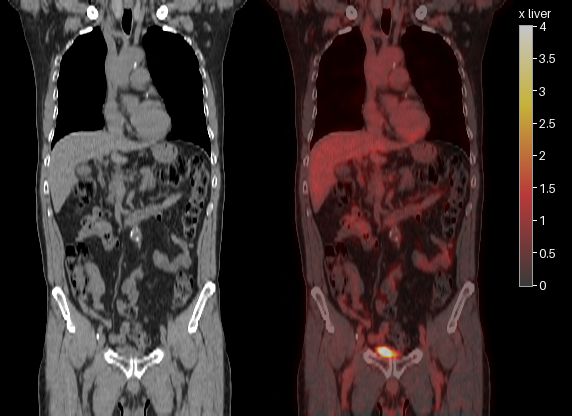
18F-FDG PET/CT, coronal reformat; left: CT; right: fused PET/CT.
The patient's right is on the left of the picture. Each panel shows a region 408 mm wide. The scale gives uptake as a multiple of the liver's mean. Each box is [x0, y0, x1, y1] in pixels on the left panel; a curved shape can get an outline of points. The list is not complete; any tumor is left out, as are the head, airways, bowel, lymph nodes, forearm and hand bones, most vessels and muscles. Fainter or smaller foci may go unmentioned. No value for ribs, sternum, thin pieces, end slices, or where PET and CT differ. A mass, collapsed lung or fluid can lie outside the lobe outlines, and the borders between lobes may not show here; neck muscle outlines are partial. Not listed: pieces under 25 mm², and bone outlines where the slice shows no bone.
The plane lies in the middle of the trunk.
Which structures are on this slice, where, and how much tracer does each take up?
The urinary bladder is at [117, 347, 142, 359], peak above 4 times the liver's mean, the top of the scale. The gallbladder is at [76, 163, 91, 174], mean uptake 0.5 times the liver's. Liver, outline 75,131 107,131 111,138 125,138 126,141 136,141 137,144 148,144 148,146 144,146 143,149 128,149 127,152 122,152 122,156 127,156 127,162 124,162 123,165 116,165 115,162 112,162 109,152 107,155 92,155 91,159 86,159 85,162 78,162 74,169 74,174 77,178 76,184 72,185 59,212 55,212 48,171 51,153 58,141 61,141 62,138 67,138 68,134 74,134, mean uptake on this slice 1.0 times the whole liver's mean. Left lower lobe [167, 122, 209, 152]: mean uptake 0.2 times the liver's. Right lower lobe at outline 86,119 91,119 92,122 104,122 104,124 102,127 97,127 96,130 69,130 68,133 63,134 63,137 55,140 52,146 53,134 59,125 69,125 70,122 85,122. The right middle lobe is at [56, 84, 105, 127], mean uptake 0.2 times the liver's. Left upper lobe, [143, 25, 204, 124], mean uptake 0.2 times the liver's. Right upper lobe [58, 28, 106, 87]: mean uptake 0.2 times the liver's. Pancreas, [106, 178, 119, 205] and [142, 169, 154, 187] and [120, 175, 124, 184], mean uptake 0.6 times the liver's. The stomach is at [152, 141, 176, 162], mean uptake 0.6 times the liver's. The left thyroid lobe is at [133, 0, 139, 21]. Right thyroid lobe: [112, 0, 121, 18]. Myocardium at outline 149,100 158,100 159,103 162,103 171,119 168,133 165,134 165,137 161,137 160,140 144,140 143,137 138,137 135,130 135,125 139,131 145,131 146,134 155,134 156,131 160,131 163,127 163,116 154,105 148,105. Left atrium at [131, 103, 146, 124]. Right atrium, [103, 97, 125, 127], mean uptake 0.8 times the liver's. The left ventricle is at [136, 103, 163, 133], mean uptake 0.8 times the liver's. Aorta [115, 50, 143, 87] and [130, 225, 141, 240] and [122, 94, 136, 105]: mean uptake 0.8 times the liver's. The left external iliac artery is at [160, 325, 165, 334]. Right external iliac or femoral artery at [96, 325, 102, 340]. The left external iliac or femoral vein is at [160, 335, 165, 346]. Right external iliac or femoral vein at [97, 335, 104, 349]. The inferior vena cava is at [108, 128, 123, 137]. Portal and splenic vein: [112, 172, 124, 193] and [96, 156, 102, 162] and [139, 185, 145, 190]. The pulmonary artery is at [129, 69, 148, 90], mean uptake 0.7 times the liver's. Left gluteus medius at [207, 319, 216, 334]. Left gluteus minimus: [201, 300, 211, 334]. Right gluteus minimus: [57, 310, 61, 331]. Left iliopsoas [167, 300, 196, 368]: mean uptake 0.3 times the liver's. The right iliopsoas is at [69, 310, 94, 368], mean uptake 0.4 times the liver's. Left ilium outline 207,282 211,282 214,285 214,290 203,303 203,309 195,331 188,331 189,322: mean uptake 0.3 times the liver's. Left pubic bone, [134, 350, 162, 377], mean uptake 0.4 times the liver's. Right pubic bone [105, 350, 132, 377]: mean uptake 0.5 times the liver's. The right ilium is at outline 53,288 60,288 62,291 69,313 69,321 74,325 74,331 69,331 67,327 67,319 62,315 59,303 53,296, mean uptake 0.3 times the liver's. The left clavicle is at [157, 6, 167, 18]. Right clavicle at [88, 6, 97, 18]. Right ribs at [81, 28, 91, 33] and [66, 41, 72, 49] and [55, 56, 60, 65] and [53, 72, 58, 80] and [53, 91, 57, 99] and [53, 106, 57, 118] and [49, 131, 52, 140] and [45, 156, 49, 165] and [44, 181, 47, 193]. Left ribs at [163, 25, 174, 33] and [185, 38, 190, 43] and [196, 53, 201, 58] and [199, 69, 204, 77] and [203, 88, 206, 96] and [204, 106, 207, 115] and [207, 128, 212, 140] and [211, 153, 215, 165] and [212, 178, 216, 187].